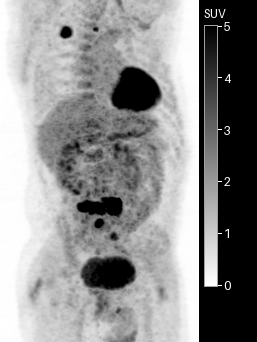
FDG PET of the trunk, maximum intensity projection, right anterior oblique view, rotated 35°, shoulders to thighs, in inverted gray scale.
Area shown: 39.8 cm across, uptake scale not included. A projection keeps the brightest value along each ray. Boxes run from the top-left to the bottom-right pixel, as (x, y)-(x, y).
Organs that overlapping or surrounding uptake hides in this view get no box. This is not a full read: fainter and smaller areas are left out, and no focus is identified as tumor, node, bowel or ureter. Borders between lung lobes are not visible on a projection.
| Structure | Location | Uptake |
|---|---|---|
| heart | (85, 60)-(163, 114) | peak above the display maximum of SUV 5 |
| liver | (36, 93)-(157, 181) | around SUV 2.5 as projected |
| right kidney | (50, 129)-(89, 198) | peak above the display maximum of SUV 5 |
| left kidney | (105, 134)-(147, 199) | SUV up to 4.8 here |
| bladder | (79, 256)-(137, 297) | peak above the display maximum of SUV 5 |
Focal uptake in the right lung field, in or next to the upper lobe of the right lung, at (59, 24)-(71, 38): peak above the display maximum of SUV 5. There is a focus of increased uptake over the spine (peak above the display maximum of SUV 5), at (94, 218)-(105, 228). Focal uptake over the sacrum, at (110, 232)-(117, 240): peak above the display maximum of SUV 5. A focus of increased uptake lies in the chest, right of the midline, at (92, 26)-(99, 32); SUV up to 4.9 here.
There is also increased uptake at (76, 196)-(123, 217) on this projection (peak above the display maximum of SUV 5).